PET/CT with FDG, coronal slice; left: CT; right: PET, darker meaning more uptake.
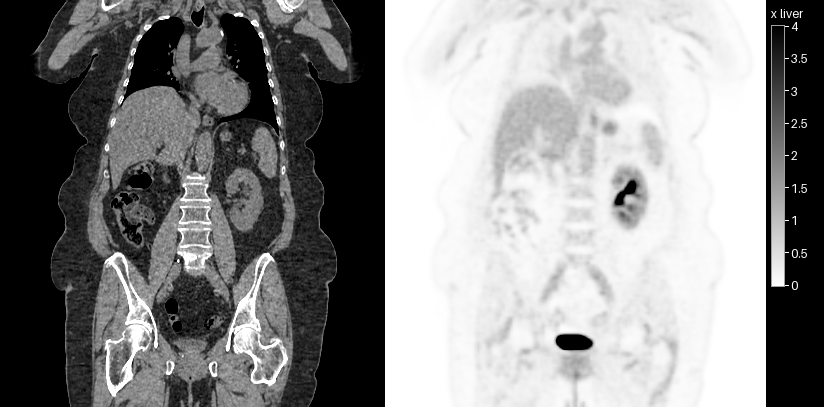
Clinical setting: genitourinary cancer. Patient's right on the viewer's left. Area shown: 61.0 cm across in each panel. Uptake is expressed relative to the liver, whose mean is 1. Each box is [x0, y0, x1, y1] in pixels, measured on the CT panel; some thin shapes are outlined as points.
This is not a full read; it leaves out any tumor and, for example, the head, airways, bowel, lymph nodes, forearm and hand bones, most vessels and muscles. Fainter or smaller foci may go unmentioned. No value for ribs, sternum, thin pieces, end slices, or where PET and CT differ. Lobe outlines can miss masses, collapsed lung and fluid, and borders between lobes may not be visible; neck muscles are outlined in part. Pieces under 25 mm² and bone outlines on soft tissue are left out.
The plane lies in the middle of the trunk.
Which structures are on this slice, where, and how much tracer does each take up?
The urinary bladder is at [175, 338, 206, 350], peak over 4 x liver, where the scale ends. The left kidney is at [226, 170, 263, 232], mean uptake 1.6 times the liver's. The liver is at [109, 86, 192, 189], here 1.0 times the whole liver's mean. Left lower lobe outline 260,100 272,101 277,132 272,125 254,118 240,118 227,122 220,121 238,116 247,109 250,102: mean uptake 0.1 times the liver's. Right lower lobe, outline 137,79 154,79 166,85 149,85 148,88 139,88 125,99 129,82 and [173, 88, 178, 91], mean uptake 0.4 times the liver's. Right middle lobe [130, 61, 178, 88]: mean uptake 0.3 times the liver's. Left upper lobe [220, 16, 271, 100]: mean uptake 0.3 times the liver's. Right upper lobe, [134, 19, 181, 66], mean uptake 0.3 times the liver's. Spleen, [252, 129, 277, 178], mean uptake 0.7 times the liver's. Stomach [219, 132, 231, 141]: mean uptake 0.5 times the liver's. The myocardium is at outline 232,81 245,83 248,89 248,99 245,106 238,112 226,115 225,113 220,113 218,108 235,107 241,96 239,88 231,84, mean uptake 0.5 times the liver's. Left atrium [194, 72, 228, 106]: mean uptake 0.9 times the liver's. The right atrium is at [190, 95, 198, 104]. Left ventricle [220, 83, 240, 107]: mean uptake 0.9 times the liver's. The aorta is at [195, 133, 210, 172] and [195, 31, 220, 49], mean uptake 0.9 times the liver's. Left iliac vein, outline 206,265 214,268 221,280 224,281 229,294 227,299 223,298 216,285 203,274, mean uptake 1.0 times the liver's. Right iliac vein outline 173,262 179,262 180,264 178,274 166,285 166,293 162,301 158,302 158,293 164,287: mean uptake 0.9 times the liver's. Inferior vena cava, [186, 104, 201, 140] and [176, 142, 187, 167], mean uptake 0.9 times the liver's. Portal and splenic vein: [239, 149, 245, 156] and [155, 142, 161, 145] and [250, 155, 254, 157]. Pulmonary artery, [190, 47, 219, 69], mean uptake 0.9 times the liver's. Left gluteus medius, [263, 264, 286, 336], mean uptake 0.3 times the liver's. Right gluteus medius [94, 268, 118, 339]: mean uptake 0.3 times the liver's. The left gluteus minimus is at [255, 293, 271, 337], mean uptake 0.4 times the liver's. Right gluteus minimus, outline 119,281 123,285 125,296 127,297 127,309 125,310 123,321 107,334 107,329 112,323 120,304, mean uptake 0.3 times the liver's. The left psoas is at [211, 195, 234, 280], mean uptake 0.2 times the liver's. The left iliopsoas is at [234, 266, 254, 301], mean uptake 0.2 times the liver's. Right iliopsoas, outline 173,202 177,202 178,205 178,239 175,251 166,276 154,293 150,304 147,305 144,304 131,282 129,262 145,280 148,279 155,239, mean uptake 0.2 times the liver's. The left ilium and acetabulum are at outline 264,253 268,253 274,261 269,261 266,265 254,299 254,315 260,328 257,331 240,331 235,337 232,336 231,347 227,350 226,344 237,306 247,295 251,285 254,284 256,265, mean uptake 0.3 times the liver's. The left inferior pubic (ischiopubic) ramus is at [208, 362, 216, 375]. The right ilium and acetabulum are at outline 115,252 123,255 128,268 130,282 143,304 148,306 156,326 156,347 154,346 154,340 150,339 147,331 143,328 131,328 126,324 126,316 129,314 130,307 124,285 113,266 105,267 104,265 105,259 110,258, mean uptake 0.4 times the liver's. Right inferior pubic (ischiopubic) ramus: [167, 360, 173, 374]. Left femur [234, 328, 287, 386]: mean uptake 0.2 times the liver's. Right femur [105, 325, 150, 396]: mean uptake 0.3 times the liver's. Left humerus, [284, 0, 302, 9], mean uptake 0.4 times the liver's. The right humerus is at [102, 0, 124, 9], mean uptake 0.3 times the liver's. Left scapula: [270, 0, 291, 12]. Vertebrae (parts of five levels), [191, 174, 201, 178] and [184, 183, 206, 201] and [182, 206, 209, 223] and [179, 228, 209, 246] and [180, 252, 210, 268], mean uptake 0.5 times the liver's. Right ribs: [159, 16, 168, 19] and [144, 25, 150, 30] and [136, 35, 141, 40] and [131, 48, 135, 55] and [128, 61, 132, 69] and [124, 78, 128, 85] and [119, 97, 123, 103] and [111, 119, 114, 126] and [105, 143, 108, 151] and [104, 170, 108, 178]. Left ribs: [234, 13, 242, 17] and [251, 20, 258, 25] and [259, 32, 263, 37] and [264, 47, 267, 55] and [267, 63, 270, 71] and [268, 79, 273, 87] and [272, 97, 277, 103] and [277, 117, 279, 125] and [280, 141, 283, 150] and [281, 167, 284, 173].
On PET there is increased uptake at [229, 179, 254, 205], [234, 212, 240, 219] and [243, 205, 248, 210], in or next to the left kidney (highest among them: peak over 4 x liver, where the scale ends).